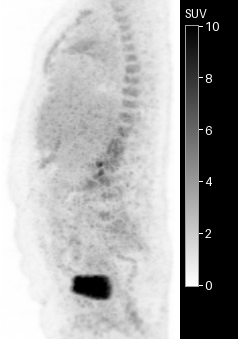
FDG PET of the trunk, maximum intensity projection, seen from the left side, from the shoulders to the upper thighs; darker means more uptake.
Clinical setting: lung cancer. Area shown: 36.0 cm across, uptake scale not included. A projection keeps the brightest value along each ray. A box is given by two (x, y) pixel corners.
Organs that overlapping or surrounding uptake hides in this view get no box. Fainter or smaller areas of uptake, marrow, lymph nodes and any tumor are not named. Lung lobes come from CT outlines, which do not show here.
Visible uptake, head to foot:
Liver: (31, 69)-(142, 183); projected value about SUV 2.6
Urinary bladder: (68, 271)-(114, 306); peak above SUV 10, the top of the scale
Kidney region: (72, 130)-(129, 200); peak SUV 6.9 in this picture
An area of increased uptake lies at the level of the chest, covering (67, 37)-(107, 63); peak SUV 4.0 in this picture.